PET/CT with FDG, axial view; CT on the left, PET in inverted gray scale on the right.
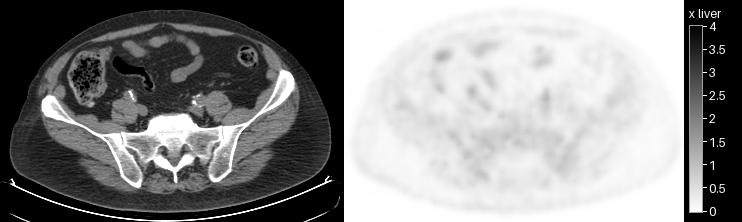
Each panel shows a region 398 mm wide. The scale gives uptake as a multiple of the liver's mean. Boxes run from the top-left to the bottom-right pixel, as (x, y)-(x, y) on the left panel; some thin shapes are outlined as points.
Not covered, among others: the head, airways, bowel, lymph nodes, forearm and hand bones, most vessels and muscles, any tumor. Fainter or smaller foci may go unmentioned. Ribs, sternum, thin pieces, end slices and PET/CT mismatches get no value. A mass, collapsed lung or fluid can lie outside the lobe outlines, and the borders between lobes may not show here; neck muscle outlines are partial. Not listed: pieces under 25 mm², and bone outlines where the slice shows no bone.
The slice passes through the pelvis.
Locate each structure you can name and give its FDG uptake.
| Structure | Location | Uptake |
|---|---|---|
| left iliac artery | (192, 95)-(203, 106) | - |
| right iliac artery | (124, 91)-(135, 101) | - |
| left iliac vein | (189, 105)-(202, 115) | - |
| right iliac vein | (137, 105)-(147, 116) | - |
| left deep back muscles | (180, 168)-(205, 190) | mean uptake 0.4 times the liver's |
| right deep back muscles | (145, 170)-(170, 192) | mean uptake 0.4 times the liver's |
| left gluteus maximus | (230, 151)-(269, 182) | mean uptake 0.4 times the liver's |
| right gluteus maximus | (80, 160)-(122, 188) | mean uptake 0.4 times the liver's |
| left gluteus medius | outline (293, 96) (296, 97) (296, 110) (288, 127) (246, 156) (236, 158) (236, 150) (243, 134) | mean uptake 0.3 times the liver's |
| right gluteus medius | outline (47, 119) (72, 127) (104, 146) (112, 155) (114, 164) (103, 163) (57, 141) (46, 129) | mean uptake 0.4 times the liver's |
| left iliopsoas | (204, 85)-(274, 123) | mean uptake 0.5 times the liver's |
| right iliopsoas | (73, 100)-(137, 132) | mean uptake 0.5 times the liver's |
| left ilium | outline (281, 71) (292, 76) (292, 90) (283, 101) (259, 115) (240, 132) (230, 171) (218, 181) (212, 181) (209, 166) (215, 149) (223, 139) (223, 128) (251, 119) (271, 98) | mean uptake 0.7 times the liver's |
| right ilium | outline (49, 95) (77, 122) (98, 133) (120, 134) (121, 144) (140, 170) (142, 177) (138, 187) (122, 177) (118, 163) (104, 140) (83, 127) (49, 117) (43, 112) (42, 101) | mean uptake 0.6 times the liver's |
| sacrum | (122, 116)-(222, 181) | mean uptake 0.7 times the liver's |